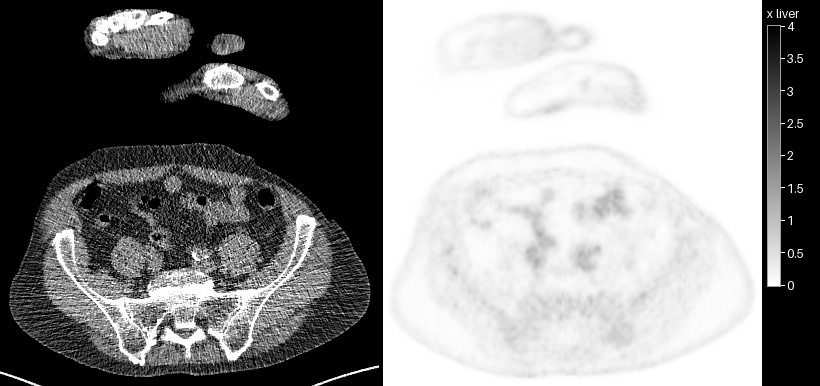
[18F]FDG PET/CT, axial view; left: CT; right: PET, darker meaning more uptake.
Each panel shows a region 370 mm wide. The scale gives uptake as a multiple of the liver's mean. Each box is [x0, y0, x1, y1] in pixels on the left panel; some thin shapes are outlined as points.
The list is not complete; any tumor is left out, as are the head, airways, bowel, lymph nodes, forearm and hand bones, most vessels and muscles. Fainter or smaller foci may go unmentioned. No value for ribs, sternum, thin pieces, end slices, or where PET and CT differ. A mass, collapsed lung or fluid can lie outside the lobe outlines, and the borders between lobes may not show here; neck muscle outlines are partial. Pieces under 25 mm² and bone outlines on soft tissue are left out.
Pelvis.
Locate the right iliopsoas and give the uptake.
At [75, 239, 144, 295]; mean uptake 0.3 times the liver's.
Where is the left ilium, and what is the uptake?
Outline 300,214 313,218 315,222 307,251 291,276 263,303 249,344 234,360 230,360 220,339 228,322 240,309 242,290 267,285 286,267 293,254 296,219; mean uptake 0.5 times the liver's.
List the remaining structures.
Right gluteus medius: outline 45,259 51,259 74,291 107,319 113,329 111,337 94,331 55,306 41,277; mean uptake 0.3 times the liver's
Left gluteus maximus: [254, 315, 305, 351]; mean uptake 0.2 times the liver's
Left iliac vein: [192, 258, 216, 272]
Right iliac vein: [148, 259, 159, 274]
Right deep back muscles: [151, 344, 181, 364]; mean uptake 0.3 times the liver's
Left iliac artery: [192, 247, 213, 260]
Left iliacus: outline 289,222 295,227 295,243 288,263 265,283 249,286 246,283 249,276 261,270 276,254; mean uptake 0.2 times the liver's
Right gluteus maximus: [88, 333, 117, 357]; mean uptake 0.2 times the liver's
Left psoas: [219, 235, 258, 272]; mean uptake 0.3 times the liver's
Left deep back muscles: [194, 344, 219, 363]; mean uptake 0.4 times the liver's
Sacrum: [123, 282, 239, 343] and outline 183,319 192,320 205,333 202,340 190,345 188,357 181,343 163,338 166,329 170,329 182,339 188,339 194,333 191,328 174,326 177,320; mean uptake 0.5 times the liver's
Left gluteus medius: outline 317,239 325,242 330,255 329,278 324,289 278,323 260,328 259,318 266,305 305,269; mean uptake 0.3 times the liver's
Right iliac artery: [145, 245, 156, 260]
Right ilium: outline 67,228 73,231 74,257 79,274 99,294 109,299 122,298 127,315 148,338 150,348 142,364 133,362 120,350 109,319 59,262 54,239 58,231; mean uptake 0.5 times the liver's